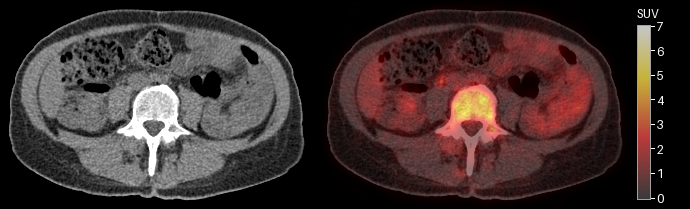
[18F]FDG PET/CT, transverse slice; left: CT; right: fused PET/CT.
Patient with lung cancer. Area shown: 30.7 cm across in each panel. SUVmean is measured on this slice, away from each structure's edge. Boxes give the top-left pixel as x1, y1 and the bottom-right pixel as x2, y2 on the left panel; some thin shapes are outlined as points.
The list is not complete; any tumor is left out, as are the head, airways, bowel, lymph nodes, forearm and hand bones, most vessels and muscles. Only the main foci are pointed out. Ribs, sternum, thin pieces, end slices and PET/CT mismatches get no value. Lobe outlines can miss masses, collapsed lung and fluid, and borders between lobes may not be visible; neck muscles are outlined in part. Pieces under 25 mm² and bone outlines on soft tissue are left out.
Abdominal level.
Outlined structures:
- Liver: x1=39 y1=58 x2=64 y2=117
- Right iliac artery: x1=149 y1=73 x2=158 y2=80
- Inferior vena cava: x1=129 y1=73 x2=148 y2=87
- Left deep back muscles: x1=159 y1=141 x2=219 y2=184; SUVmean 0.7
- Right deep back muscles: x1=82 y1=139 x2=147 y2=183; SUVmean 0.8
- Left psoas: x1=179 y1=90 x2=201 y2=126; SUVmean 0.7
- Right psoas: x1=106 y1=85 x2=132 y2=120; SUVmean 0.8
- Vertebra: outline 159,85 170,88 178,99 176,123 188,134 180,134 173,140 164,134 159,136 155,168 153,174 149,174 146,136 117,132 133,118 137,95 146,88; SUVmean 4.0